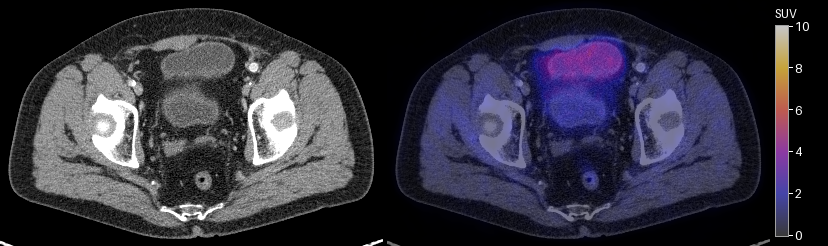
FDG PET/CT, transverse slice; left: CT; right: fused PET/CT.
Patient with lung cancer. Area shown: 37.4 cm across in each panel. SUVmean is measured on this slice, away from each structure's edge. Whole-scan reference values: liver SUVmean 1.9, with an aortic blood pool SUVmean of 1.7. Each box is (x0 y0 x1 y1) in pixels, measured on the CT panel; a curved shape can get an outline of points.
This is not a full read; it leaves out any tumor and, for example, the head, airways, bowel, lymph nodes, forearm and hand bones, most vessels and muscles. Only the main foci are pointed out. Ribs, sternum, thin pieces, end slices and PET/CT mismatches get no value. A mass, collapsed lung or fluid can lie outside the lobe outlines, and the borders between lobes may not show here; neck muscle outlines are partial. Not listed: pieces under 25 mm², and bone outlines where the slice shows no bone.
Pelvis.
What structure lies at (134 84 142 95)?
Right external iliac or femoral vein.
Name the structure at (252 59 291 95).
Left iliopsoas, SUVmean 1.0.
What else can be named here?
Left ilium and acetabulum: (248 89 296 165); SUVmean 0.8
Left gluteus minimus: (289 84 314 155); SUVmean 1.0
Left external iliac or femoral artery: (248 81 253 86)
Right iliopsoas: (91 62 131 100); SUVmean 0.8
Left gluteus maximus: outline 345,139 350,149 350,166 342,183 297,195 242,217 223,214 240,193 282,173 321,161; SUVmean 0.7
Right gluteus maximus: outline 38,142 61,161 139,190 165,216 165,220 148,220 102,201 41,186 35,177; SUVmean 0.6
Right ilium and acetabulum: (92 93 137 168); SUVmean 0.8
Right femur: (97 120 107 130)
Right gluteus minimus: outline 75,102 82,126 100,155 91,154 69,128 68,115; SUVmean 1.5
Left external iliac or femoral vein: (242 84 250 95)
Urinary bladder: (160 87 220 127) and (161 44 221 78); peak SUV 4.5 in this picture
Right external iliac or femoral artery: (128 79 134 86)
Left gluteus medius: (302 81 345 160); SUVmean 1.0
Sacrum: (160 204 222 220)
Right gluteus medius: (37 89 71 154); SUVmean 1.0
Increased uptake in or close to the urinary bladder lies at (190 56 196 62) and (199 46 208 57); brightest of these: peak SUV 4.5 in this picture.